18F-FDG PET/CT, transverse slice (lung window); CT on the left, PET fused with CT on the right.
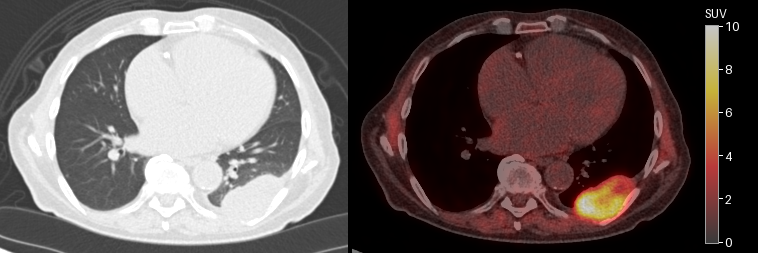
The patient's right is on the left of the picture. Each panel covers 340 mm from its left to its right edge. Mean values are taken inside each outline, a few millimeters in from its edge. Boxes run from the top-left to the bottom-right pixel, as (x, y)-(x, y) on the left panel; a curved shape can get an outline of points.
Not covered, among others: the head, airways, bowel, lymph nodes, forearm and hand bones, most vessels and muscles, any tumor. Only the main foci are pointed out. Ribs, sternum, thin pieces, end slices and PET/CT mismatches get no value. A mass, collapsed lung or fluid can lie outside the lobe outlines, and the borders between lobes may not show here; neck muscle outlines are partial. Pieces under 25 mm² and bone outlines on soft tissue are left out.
Chest.
Left lower lobe, (216, 121)-(300, 183) and (208, 190)-(222, 205), SUVmean 0.5. Right lower lobe (55, 109)-(149, 211): SUVmean 0.4. The right middle lobe is at (58, 35)-(163, 118), SUVmean 0.3. Left upper lobe, (259, 50)-(300, 126), SUVmean 0.4. Myocardium, outline (242, 58) (258, 59) (268, 67) (274, 81) (274, 92) (271, 105) (260, 123) (245, 137) (229, 141) (224, 140) (221, 133) (240, 126) (258, 103) (261, 95) (258, 73) (244, 68) (218, 85) (193, 84) (213, 70), SUVmean 1.4. Left atrium, (144, 107)-(220, 152), SUVmean 1.2. Right atrium, (127, 49)-(178, 115), SUVmean 1.2. Left ventricle, (189, 69)-(260, 132), SUVmean 1.3. Right ventricle (172, 36)-(246, 85): SUVmean 1.1. Aorta (193, 161)-(221, 189): SUVmean 1.2. The left deep back muscles are at (172, 212)-(215, 232), SUVmean 1.7. Right deep back muscles (126, 210)-(160, 229): SUVmean 1.8. Left scapula: (304, 163)-(314, 170). Right scapula: (29, 137)-(39, 153). Sternum: (162, 21)-(195, 33). Vertebrae (parts of three levels): (146, 158)-(188, 194) and (152, 198)-(158, 203) and (176, 199)-(183, 203) and (150, 204)-(185, 215) and (162, 221)-(168, 229). The right ribs are at (96, 36)-(107, 46) and (61, 58)-(76, 83) and (50, 99)-(58, 118) and (46, 133)-(54, 160) and (59, 177)-(84, 214) and (119, 186)-(149, 214). Left ribs: (249, 36)-(257, 43) and (283, 58)-(298, 86) and (301, 112)-(309, 137) and (292, 150)-(305, 177) and (247, 188)-(286, 225) and (184, 188)-(218, 219).
Increased uptake in the chest, left of the midline, next to the left lower lobe and a left rib covers (220, 175)-(282, 223) (peak above SUV 10, the top of the scale).